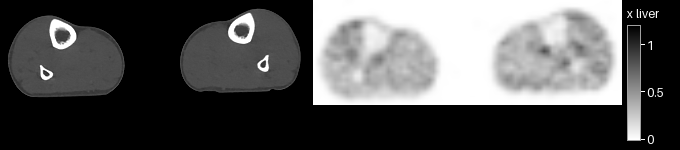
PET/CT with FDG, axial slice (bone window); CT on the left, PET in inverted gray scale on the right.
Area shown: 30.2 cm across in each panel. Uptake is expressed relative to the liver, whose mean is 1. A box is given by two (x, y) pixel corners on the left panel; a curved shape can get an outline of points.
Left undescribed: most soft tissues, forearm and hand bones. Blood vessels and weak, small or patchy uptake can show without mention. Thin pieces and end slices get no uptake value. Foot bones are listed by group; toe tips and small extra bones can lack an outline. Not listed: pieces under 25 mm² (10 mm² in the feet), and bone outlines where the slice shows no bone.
Lower legs.
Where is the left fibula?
At (258, 55)-(269, 72).
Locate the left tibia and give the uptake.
At (227, 12)-(255, 44); mean uptake 0.1 times the liver's.
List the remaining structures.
Right fibula: (39, 64)-(52, 80)
Right tibia: (49, 18)-(75, 49); mean uptake 0.1 times the liver's